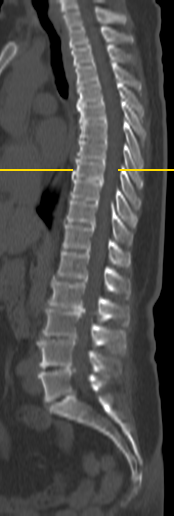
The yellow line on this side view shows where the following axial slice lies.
The line crosses the T9 vertebral body.
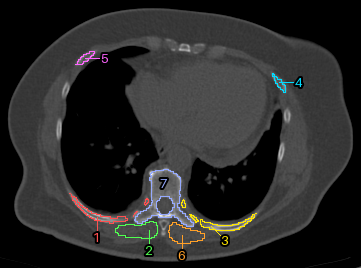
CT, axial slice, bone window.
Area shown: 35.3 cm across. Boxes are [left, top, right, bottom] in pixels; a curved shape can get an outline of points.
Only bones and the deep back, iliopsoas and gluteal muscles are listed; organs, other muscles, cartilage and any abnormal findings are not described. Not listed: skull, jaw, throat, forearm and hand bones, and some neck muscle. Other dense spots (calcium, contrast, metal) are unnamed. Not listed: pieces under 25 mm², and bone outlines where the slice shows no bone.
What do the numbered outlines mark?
1: right 9th rib
2: right deep back muscles
3: left 9th rib
4: left 6th rib
5: right 6th rib
6: left deep back muscles
7: T9 vertebra
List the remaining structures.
Part of T8: [158, 219, 168, 229]
Left 7th rib: [285, 108, 290, 123]
Left 8th rib: [278, 144, 284, 161]
Right 7th rib: [61, 82, 68, 98]
Right 8th rib: [57, 119, 60, 141]
Sternum: [177, 44, 191, 51]